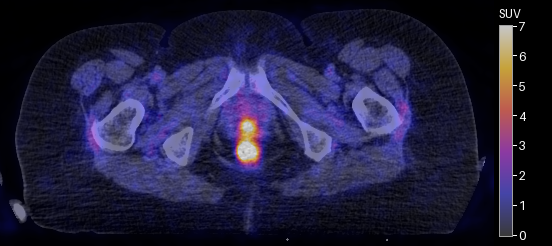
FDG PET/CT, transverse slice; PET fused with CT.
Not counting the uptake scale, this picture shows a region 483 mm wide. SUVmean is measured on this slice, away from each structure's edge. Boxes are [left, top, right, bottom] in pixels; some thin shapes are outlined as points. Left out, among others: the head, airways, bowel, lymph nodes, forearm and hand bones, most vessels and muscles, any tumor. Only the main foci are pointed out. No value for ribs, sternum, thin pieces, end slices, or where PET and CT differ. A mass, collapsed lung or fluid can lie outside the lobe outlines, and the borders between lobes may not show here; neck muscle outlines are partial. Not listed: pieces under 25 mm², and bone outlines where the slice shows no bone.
Pelvis.
Left gluteus maximus [281, 142, 402, 196]: SUVmean 0.7. Right gluteus maximus [98, 154, 220, 201]: SUVmean 0.7. The left iliopsoas is at [348, 82, 362, 93]. The right iliopsoas is at [126, 84, 145, 98]. Left ischium and pubic bone, outline 258,64 262,65 270,86 282,96 297,118 330,137 330,150 322,158 314,159 304,153 303,136 297,127 270,99 252,89 249,73, SUVmean 0.8. Right ischium [163, 127, 193, 164]: SUVmean 0.8. Right pubic bone, outline 231,67 243,73 243,86 224,99 213,112 207,113 215,94 226,83, SUVmean 1.3. The left femur is at [352, 87, 400, 134], SUVmean 0.8. The right femur is at [92, 98, 144, 150], SUVmean 0.8.
There is also increased uptake at [237, 118, 258, 161] (peak above SUV 7, the top of the scale).